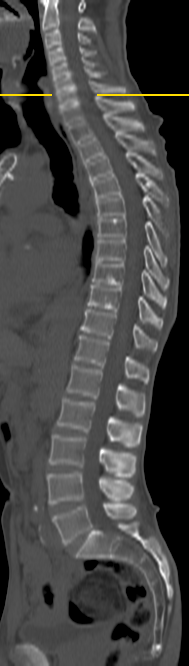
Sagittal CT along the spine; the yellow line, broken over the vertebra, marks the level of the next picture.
Level: C7.
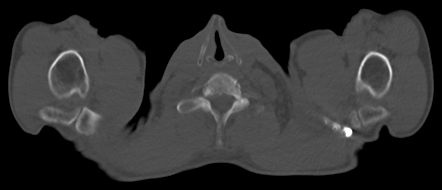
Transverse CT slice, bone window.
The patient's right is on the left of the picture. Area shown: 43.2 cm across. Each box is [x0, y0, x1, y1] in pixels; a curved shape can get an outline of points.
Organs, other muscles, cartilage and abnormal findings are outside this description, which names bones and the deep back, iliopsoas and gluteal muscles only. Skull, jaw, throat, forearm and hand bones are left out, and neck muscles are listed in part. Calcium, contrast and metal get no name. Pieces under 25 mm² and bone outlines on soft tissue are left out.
| Structure | Location |
|---|---|
| C7 vertebra | outline 215,73 225,73 236,79 242,95 249,92 256,95 247,98 244,108 228,115 221,127 221,135 214,115 202,107 208,106 221,116 237,99 225,92 203,94 205,83 |
| part of T1 | [177, 98, 210, 112] |
| left clavicle | [321, 116, 339, 129] and [349, 112, 360, 126] |
| right clavicle | [75, 107, 103, 134] |
| left humerus | [355, 50, 392, 103] |
| right humerus | [47, 49, 89, 101] |
| left scapula | [359, 102, 388, 124] |
| right scapula | [40, 101, 82, 124] |
| left deep back muscles (part) | [228, 116, 251, 143] |
| right deep back muscles (part) | [183, 115, 211, 145] |